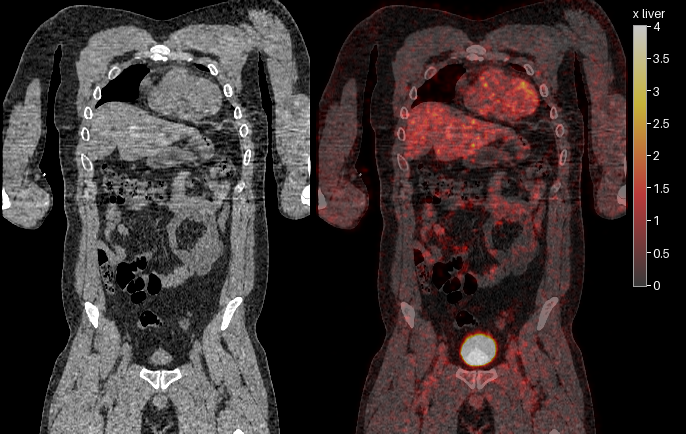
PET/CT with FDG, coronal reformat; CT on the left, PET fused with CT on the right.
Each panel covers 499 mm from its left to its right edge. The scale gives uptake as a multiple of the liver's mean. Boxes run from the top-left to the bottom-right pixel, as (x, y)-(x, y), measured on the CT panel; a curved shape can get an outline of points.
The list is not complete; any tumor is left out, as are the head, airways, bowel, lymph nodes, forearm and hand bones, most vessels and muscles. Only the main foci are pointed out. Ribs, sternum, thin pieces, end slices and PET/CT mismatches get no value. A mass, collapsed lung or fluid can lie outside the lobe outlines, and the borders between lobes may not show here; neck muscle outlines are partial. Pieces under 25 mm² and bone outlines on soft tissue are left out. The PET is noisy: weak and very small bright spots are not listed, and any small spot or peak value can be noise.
The plane lies in the front part of the trunk.
| Structure | Location | Uptake |
|---|---|---|
| bladder | (150, 349)-(171, 364) | peak above the display maximum of 4 x liver |
| liver | (88, 104)-(198, 162) | mean uptake on this slice 1.0 times the whole liver's mean |
| middle lobe of the right lung | (96, 72)-(146, 106) | about 0.2 x liver |
| upper lobe of the left lung | (196, 66)-(207, 72) | - |
| upper lobe of the right lung | (127, 66)-(148, 72) | - |
| stomach with its contents | (146, 135)-(213, 168) | about 0.3 x liver |
| heart muscle | (188, 79)-(221, 115) | about 1.1 x liver |
| left ventricle | (197, 87)-(215, 109) | about 1.1 x liver |
| right ventricle | (148, 66)-(201, 121) | about 0.9 x liver |
| left external iliac or femoral artery | (193, 340)-(199, 351) | - |
| right external iliac or femoral artery | (121, 342)-(128, 354) | - |
| left external iliac or femoral vein | (190, 347)-(203, 377) | about 0.7 x liver |
| right external iliac or femoral vein | (116, 350)-(130, 379) | about 0.6 x liver |
| left gluteus medius | (236, 327)-(246, 345) | - |
| left gluteus minimus | (227, 314)-(239, 344) | about 0.2 x liver |
| left iliopsoas muscle | (202, 308)-(224, 383) | about 0.4 x liver |
| right iliopsoas muscle | (98, 318)-(120, 377) | about 0.3 x liver |
| left iliac bone | outline (237, 296) (240, 296) (241, 301) (232, 312) (225, 329) (221, 330) (220, 327) (224, 320) (226, 308) (229, 302) | about 0.3 x liver |
| left pubis | (160, 368)-(181, 389) | about 0.7 x liver |
| right pubis | (140, 368)-(159, 388) | about 0.7 x liver |
| right iliac bone | (84, 301)-(97, 327) | about 0.3 x liver |
| left femur | (233, 428)-(243, 433) | - |
| left humerus | (302, 186)-(309, 197) and (308, 158)-(309, 168) | - |
| sternum | (150, 45)-(169, 59) | - |
| right ribs | (108, 67)-(117, 78) and (93, 87)-(99, 99) and (84, 107)-(91, 118) and (82, 128)-(88, 140) and (80, 154)-(91, 168) | - |
| left ribs | (208, 65)-(217, 74) and (224, 85)-(231, 96) and (235, 107)-(240, 118) and (240, 123)-(248, 135) and (244, 150)-(249, 163) and (237, 183)-(243, 190) | - |
Increased uptake in or close to the bladder lies at (144, 333)-(179, 366); peak above the display maximum of 4 x liver. The bladder's area of uptake on PET is larger than its outline on the CT.